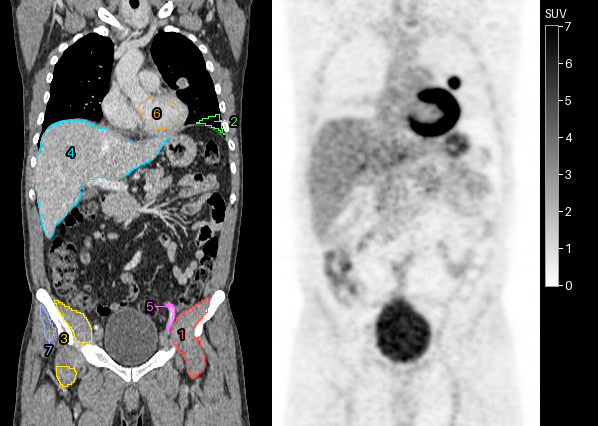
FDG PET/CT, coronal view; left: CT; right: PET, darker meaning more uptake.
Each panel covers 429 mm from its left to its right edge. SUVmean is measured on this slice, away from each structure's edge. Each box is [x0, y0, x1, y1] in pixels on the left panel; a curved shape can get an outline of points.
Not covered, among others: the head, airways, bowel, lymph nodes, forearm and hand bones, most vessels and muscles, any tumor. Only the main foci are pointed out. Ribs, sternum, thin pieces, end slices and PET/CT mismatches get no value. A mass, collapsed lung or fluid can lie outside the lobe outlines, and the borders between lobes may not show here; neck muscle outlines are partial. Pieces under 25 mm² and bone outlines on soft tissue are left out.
The plane lies in the middle of the trunk.
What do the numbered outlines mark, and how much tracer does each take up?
1: left iliopsoas, SUVmean about 0.8
2: left lower lobe
3: right iliopsoas, SUVmean about 0.8
4: liver, SUVmean about 3.0
5: left iliac artery
6: left ventricle, SUVmean about 5.7, above the liver
7: right gluteus minimus, SUVmean about 0.8
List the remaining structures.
Urinary bladder: [104, 313, 156, 365]; peak over SUV 7, where the scale ends
Gallbladder: [80, 190, 95, 200]; SUVmean about 1.3, below the liver
Right lower lobe: [42, 126, 46, 130]
Right middle lobe: [42, 86, 107, 127]; SUVmean about 0.9, well below the liver
Left upper lobe: [150, 32, 219, 123]; SUVmean about 0.8, well below the liver
Right upper lobe: [51, 34, 113, 93]; SUVmean about 0.6, well below the liver
Pancreas: [103, 190, 132, 217] and [145, 169, 163, 183]; SUVmean about 2.3, below the liver
Stomach: [164, 135, 195, 166]; SUVmean about 3.7, above the liver
Left thyroid lobe: [134, 0, 147, 27]; SUVmean about 2.4, below the liver
Right thyroid lobe: [121, 0, 133, 23]
Myocardium: outline 161,90 171,92 183,101 186,105 187,117 183,125 174,132 164,132 163,134 143,132 139,125 140,114 142,121 149,128 171,128 178,121 180,111 175,102 170,98 151,97 154,92 160,92; over SUV 7, where the scale ends
Right atrium: [101, 86, 136, 128]; SUVmean about 2.6, similar to the liver
Aorta: [115, 49, 146, 104]; SUVmean about 2.3, below the liver
Right common iliac artery: [124, 251, 139, 269]
Right external iliac artery: [94, 325, 97, 329]
Left external iliac or femoral vein: [159, 330, 167, 346]; SUVmean about 1.6, below the liver
Right external iliac vein: [94, 328, 102, 341]
Portal and splenic vein: [85, 178, 128, 190] and [143, 182, 151, 189]; SUVmean about 2.5, below the liver
Pulmonary artery: [138, 71, 158, 89]; SUVmean about 2.7, similar to the liver
Left gluteus medius: [220, 325, 226, 333]
Right gluteus medius: [33, 319, 39, 339]
Left gluteus minimus: [208, 308, 222, 339]; SUVmean about 0.8
Left pubic bone: outline 172,349 171,356 167,357 161,365 143,372 135,382 132,380 132,368 141,366 158,351 166,353; SUVmean about 1.8
Left ilium: outline 216,291 222,291 224,297 216,306 210,318 202,323 199,335 195,335 195,328 208,311 211,305 211,298; SUVmean about 1.4
Right hip bone: outline 84,345 95,345 102,349 115,364 130,370 130,378 125,380 108,367 95,365 88,361 82,352; SUVmean about 1.5
Right ilium: outline 38,289 46,291 56,311 66,323 69,328 71,342 63,341 59,337 56,323 51,318 46,306 37,299; SUVmean about 1.4
Left clavicle: [159, 2, 172, 18]; SUVmean about 0.8
Right clavicle: [98, 8, 120, 27]; SUVmean about 0.8
Right ribs: [94, 26, 107, 35] and [73, 34, 81, 40] and [59, 45, 67, 52] and [51, 56, 57, 65] and [47, 73, 52, 82] and [44, 92, 48, 102] and [37, 113, 43, 125] and [33, 133, 38, 142] and [31, 158, 34, 166] and [29, 190, 33, 198]
Left ribs: [164, 26, 177, 31] and [189, 36, 194, 40] and [199, 45, 205, 52] and [206, 62, 212, 70] and [215, 84, 219, 93] and [219, 103, 224, 112] and [223, 122, 227, 130] and [228, 141, 233, 149] and [231, 163, 234, 172] and [230, 193, 234, 202]
Increased uptake in or close to the urinary bladder lies at [104, 300, 157, 361]; peak over SUV 7, where the scale ends.
A focus of increased uptake lies in the left lung field, in or next to the left upper lobe, at [175, 77, 188, 89]; peak over SUV 7, where the scale ends.
There is also increased uptake at [70, 263, 77, 269] (peak SUV 5.3 in this picture), outside the named organs.